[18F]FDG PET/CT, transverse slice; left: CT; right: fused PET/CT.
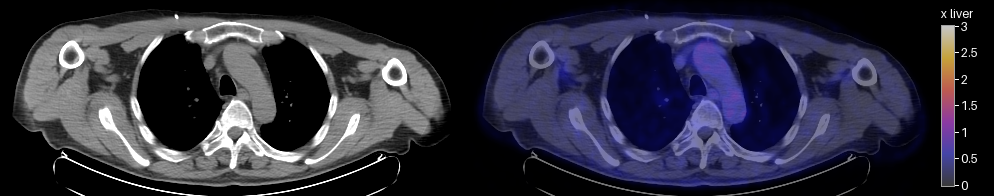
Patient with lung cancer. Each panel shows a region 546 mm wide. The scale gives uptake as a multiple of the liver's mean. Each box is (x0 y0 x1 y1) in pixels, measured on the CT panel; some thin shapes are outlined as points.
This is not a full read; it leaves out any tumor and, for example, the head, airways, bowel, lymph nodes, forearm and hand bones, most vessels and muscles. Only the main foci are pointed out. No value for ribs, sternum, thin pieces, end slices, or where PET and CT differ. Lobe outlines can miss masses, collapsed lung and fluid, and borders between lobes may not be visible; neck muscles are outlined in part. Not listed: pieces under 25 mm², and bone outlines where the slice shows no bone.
Chest.
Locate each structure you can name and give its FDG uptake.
| Structure | Location | Uptake |
|---|---|---|
| left lower lobe | (261 126 305 150) | - |
| right lower lobe | outline 206,132 206,135 189,149 177,150 171,148 | - |
| left upper lobe | (263 40 329 141) | mean uptake 0.2 times the liver's |
| right upper lobe | (138 35 221 147) | mean uptake 0.3 times the liver's |
| aorta | (225 50 275 124) | mean uptake 0.6 times the liver's |
| left deep back muscles | (238 149 264 168) | mean uptake 0.3 times the liver's |
| right deep back muscles | (198 149 229 168) | mean uptake 0.3 times the liver's |
| left humerus | (383 58 405 84) | mean uptake 0.2 times the liver's |
| right humerus | (59 40 83 67) | mean uptake 0.2 times the liver's |
| left scapula | outline 354,114 359,115 354,131 341,140 323,158 307,163 307,158 317,159 323,156 340,140 | - |
| right scapula | outline 105,107 127,143 141,157 148,160 146,165 139,163 132,156 119,135 103,125 99,111 | - |
| sternum | (203 22 263 43) | - |
| vertebrae (parts of two levels) | (221 101 252 128) and outline 224,126 228,127 226,135 232,143 221,146 210,154 205,154 204,150 208,144 222,134 and (237 133 262 155) and (228 145 239 167) | mean uptake 0.4 times the liver's |
| right ribs | (141 38 160 63) and (132 99 140 118) and outline 217,122 220,124 218,134 204,142 200,148 202,150 197,154 173,161 158,153 166,149 182,154 193,149 207,137 and (141 127 153 142) | - |
| left ribs | (311 48 327 73) and (328 96 335 117) and (313 124 327 144) and outline 252,129 272,148 298,156 293,160 284,160 265,154 254,141 250,133 | - |